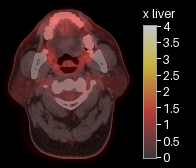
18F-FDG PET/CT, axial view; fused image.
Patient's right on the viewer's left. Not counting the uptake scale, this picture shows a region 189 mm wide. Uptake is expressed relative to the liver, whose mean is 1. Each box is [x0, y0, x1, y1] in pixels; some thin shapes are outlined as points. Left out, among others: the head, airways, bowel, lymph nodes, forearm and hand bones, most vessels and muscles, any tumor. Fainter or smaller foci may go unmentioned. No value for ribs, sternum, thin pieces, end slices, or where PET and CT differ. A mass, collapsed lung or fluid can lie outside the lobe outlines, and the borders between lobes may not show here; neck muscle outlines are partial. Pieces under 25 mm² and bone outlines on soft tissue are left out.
Level of the upper cervical spine.
[{"structure": "cervical vertebrae (parts of two levels)", "location": "outline 79,78 85,82 85,91 91,88 91,80 95,83 75,108 62,107 56,99 71,102 78,99 84,92 78,90 78,86 76,86 and [62, 79, 72, 89] and [51, 81, 59, 92]"}]
There is a focus of increased uptake at the level of the upper neck, over 4 cm in front of the spine (peak uptake 1.6 times the liver's mean), at [52, 18, 57, 23]. Focal uptake at the level of the upper neck, left of the midline, in front of the spine, at [84, 55, 87, 59]: peak uptake 1.5 times the liver's mean.